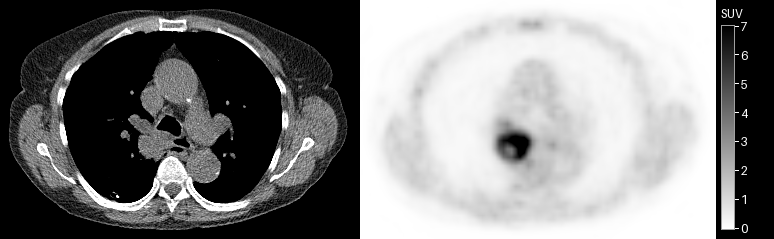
18F-FDG PET/CT, axial slice; left: CT; right: PET, darker meaning more uptake.
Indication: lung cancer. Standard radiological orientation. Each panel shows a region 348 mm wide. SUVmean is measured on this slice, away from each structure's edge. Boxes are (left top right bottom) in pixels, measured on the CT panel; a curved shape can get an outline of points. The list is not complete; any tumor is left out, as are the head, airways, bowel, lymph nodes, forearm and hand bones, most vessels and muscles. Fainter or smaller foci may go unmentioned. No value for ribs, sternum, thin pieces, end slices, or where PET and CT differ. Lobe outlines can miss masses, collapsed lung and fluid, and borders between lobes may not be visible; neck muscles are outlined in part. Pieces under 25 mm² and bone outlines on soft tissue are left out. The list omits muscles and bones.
Chest.
| Structure | Location | Uptake |
|---|---|---|
| left lower lobe | (196 183 213 200) | - |
| right lower lobe | outline 154,172 150,189 142,197 131,202 119,202 115,198 109,198 115,198 120,193 138,186 | - |
| left upper lobe | (176 32 281 202) | SUVmean 0.4 |
| right upper lobe | (63 32 175 197) | SUVmean 0.3 |
| aorta | (156 59 198 103) and (186 149 219 183) | SUVmean 1.3 |
| pulmonary artery | (189 112 213 142) | - |
Focal uptake in the chest, right of the midline, next to the spine, at (135 121 174 164): peak above SUV 7, the top of the scale.